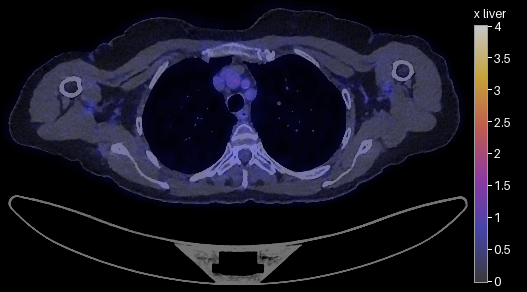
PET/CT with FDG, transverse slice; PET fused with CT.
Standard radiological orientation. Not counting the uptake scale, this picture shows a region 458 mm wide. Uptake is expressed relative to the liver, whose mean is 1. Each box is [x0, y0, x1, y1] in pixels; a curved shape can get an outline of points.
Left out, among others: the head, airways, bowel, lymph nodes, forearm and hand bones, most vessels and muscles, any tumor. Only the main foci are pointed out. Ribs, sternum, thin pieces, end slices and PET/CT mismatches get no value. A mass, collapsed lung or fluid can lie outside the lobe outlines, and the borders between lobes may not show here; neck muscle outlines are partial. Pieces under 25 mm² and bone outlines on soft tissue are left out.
The slice passes through the chest.
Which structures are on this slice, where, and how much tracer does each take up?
On this slice:
- Left lower lobe: [266, 148, 331, 172]
- Left upper lobe: [244, 53, 346, 155]; mean uptake 0.1 times the liver's
- Right upper lobe: [141, 55, 236, 173]; mean uptake 0.1 times the liver's
- Left deep back muscles: [250, 168, 273, 184]; mean uptake 0.4 times the liver's
- Right deep back muscles: [216, 168, 241, 185]; mean uptake 0.4 times the liver's
- Left humerus: [393, 59, 414, 80]; mean uptake 0.3 times the liver's
- Right humerus: [59, 76, 81, 97]; mean uptake 0.2 times the liver's
- Left scapula: [324, 141, 371, 186]
- Right scapula: outline 115,144 121,144 127,150 134,163 145,176 157,182 165,182 167,187 152,183 141,175 127,156 118,155 112,150 112,145
- Sternum: [207, 43, 262, 58]
- Vertebrae (parts of two levels): [232, 124, 254, 137] and outline 255,139 257,153 274,168 273,173 257,166 247,169 252,153 241,149 237,158 242,167 229,167 217,175 221,165 231,158 232,142 240,144 and [243, 179, 246, 187]
- Right ribs: [149, 62, 167, 88] and [137, 117, 141, 135] and outline 229,144 230,155 213,175 196,180 191,179 197,173 213,165 224,154 and [146, 151, 159, 167]
- Left ribs: [294, 49, 318, 65] and [265, 51, 273, 59] and [342, 89, 350, 108] and [342, 128, 350, 148] and outline 259,144 273,160 294,173 322,166 329,167 326,172 315,178 299,178 275,169 258,152